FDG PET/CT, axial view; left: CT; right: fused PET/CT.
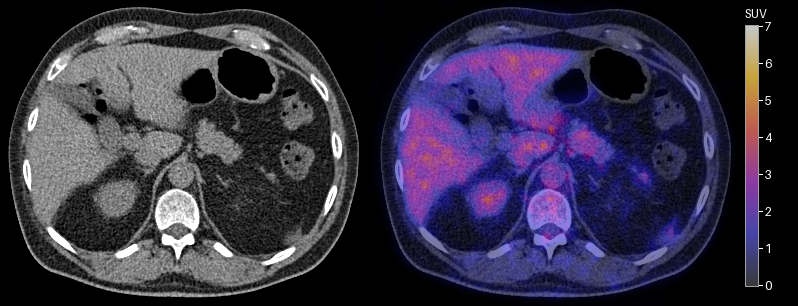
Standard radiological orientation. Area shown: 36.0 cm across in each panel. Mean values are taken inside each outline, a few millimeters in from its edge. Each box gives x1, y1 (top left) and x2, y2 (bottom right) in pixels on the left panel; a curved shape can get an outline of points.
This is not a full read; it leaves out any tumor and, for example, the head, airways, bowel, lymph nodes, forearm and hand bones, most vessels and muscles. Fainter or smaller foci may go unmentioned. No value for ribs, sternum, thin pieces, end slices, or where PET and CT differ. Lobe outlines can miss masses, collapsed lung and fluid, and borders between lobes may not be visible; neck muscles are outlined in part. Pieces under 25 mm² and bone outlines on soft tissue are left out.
Abdominal level.
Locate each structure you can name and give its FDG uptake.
| Structure | Location | Uptake |
|---|---|---|
| left adrenal | x1=216 y1=174 x2=227 y2=186 | - |
| right adrenal | x1=136 y1=166 x2=155 y2=174 | - |
| gallbladder | x1=53 y1=84 x2=83 y2=105 and x1=99 y1=118 x2=118 y2=143 | mean SUV 1.4 |
| right kidney | x1=94 y1=180 x2=137 y2=216 | mean SUV 2.6 |
| liver | x1=59 y1=43 x2=220 y2=128 and x1=28 y1=92 x2=117 y2=219 and x1=139 y1=131 x2=180 y2=156 | mean SUV 2.6 |
| pancreas | x1=195 y1=120 x2=241 y2=159 and x1=267 y1=174 x2=274 y2=180 | mean SUV 2.4 |
| spleen | x1=288 y1=232 x2=300 y2=240 | - |
| stomach with its contents | x1=173 y1=46 x2=278 y2=106 | mean SUV 0.1 |
| aorta | x1=168 y1=163 x2=194 y2=186 | mean SUV 2.2 |
| IVC | x1=135 y1=151 x2=161 y2=166 | mean SUV 2.3 |
| portal or splenic vein | x1=124 y1=132 x2=141 y2=148 and x1=219 y1=154 x2=230 y2=162 | mean SUV 1.4 |
| left paraspinal muscles | x1=182 y1=248 x2=254 y2=282 | mean SUV 0.9 |
| right paraspinal muscles | x1=101 y1=248 x2=172 y2=277 | mean SUV 0.9 |
| vertebra | x1=155 y1=189 x2=198 y2=228 and x1=162 y1=235 x2=194 y2=257 | mean SUV 2.2 |
| right ribs | x1=48 y1=60 x2=63 y2=79 and x1=28 y1=107 x2=37 y2=130 and x1=24 y1=160 x2=29 y2=188 and x1=47 y1=227 x2=73 y2=251 and x1=115 y1=244 x2=138 y2=257 | - |
| left ribs | x1=310 y1=74 x2=327 y2=99 and x1=333 y1=132 x2=340 y2=156 and x1=325 y1=186 x2=337 y2=213 and x1=213 y1=243 x2=232 y2=256 and x1=264 y1=248 x2=294 y2=263 | - |